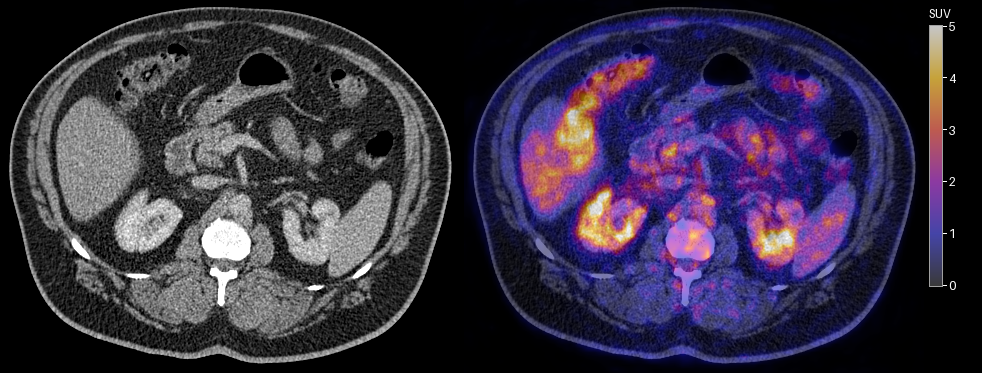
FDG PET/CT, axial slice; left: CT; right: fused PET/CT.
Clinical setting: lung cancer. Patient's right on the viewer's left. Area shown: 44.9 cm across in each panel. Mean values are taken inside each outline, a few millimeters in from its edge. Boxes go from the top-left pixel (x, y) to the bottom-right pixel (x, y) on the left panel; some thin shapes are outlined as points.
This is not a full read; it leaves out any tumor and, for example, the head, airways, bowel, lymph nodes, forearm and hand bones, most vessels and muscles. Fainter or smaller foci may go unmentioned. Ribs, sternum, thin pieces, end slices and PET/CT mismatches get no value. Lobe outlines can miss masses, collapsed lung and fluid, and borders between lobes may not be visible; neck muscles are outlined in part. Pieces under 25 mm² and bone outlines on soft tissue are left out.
Abdominal level.
[{"structure": "left adrenal gland", "location": "(272, 177) to (291, 184)"}, {"structure": "left kidney", "location": "(283, 199) to (339, 264)", "uptake": "SUVmean about 3.2"}, {"structure": "right kidney", "location": "(114, 189) to (182, 251)", "uptake": "SUVmean about 3.5"}, {"structure": "liver", "location": "(55, 97) to (139, 221)", "uptake": "SUVmean about 2.2 outside the foci"}, {"structure": "pancreas", "location": "(196, 122) to (233, 167)", "uptake": "SUVmean about 2.0"}, {"structure": "spleen", "location": "(328, 182) to (390, 276)", "uptake": "SUVmean about 1.8"}, {"structure": "stomach", "location": "(197, 49) to (293, 124)", "uptake": "SUVmean about 0.5"}, {"structure": "aorta", "location": "(229, 194) to (250, 215)", "uptake": "SUVmean about 2.6"}, {"structure": "inferior vena cava", "location": "(192, 174) to (221, 188)", "uptake": "SUVmean about 1.6"}, {"structure": "portal and splenic vein", "location": "(220, 134) to (259, 153)"}, {"structure": "left deep back muscles", "location": "(228, 279) to (305, 330)", "uptake": "SUVmean about 0.9"}, {"structure": "right deep back muscles", "location": "(135, 276) to (215, 321)", "uptake": "SUVmean about 0.7"}, {"structure": "left psoas", "location": "(252, 225) to (271, 264)", "uptake": "SUVmean about 0.8"}, {"structure": "right psoas", "location": "(179, 225) to (199, 259)", "uptake": "SUVmean about 0.9"}, {"structure": "vertebra", "location": "(202, 222) to (250, 259) and outline (211, 269) (218, 269) (220, 272) (236, 272) (235, 278) (228, 279) (225, 283) (224, 296) (222, 297) (224, 302) (221, 305) (217, 302) (219, 299) (219, 279) (215, 275) (211, 275)"}, {"structure": "right ribs", "location": "(71, 239) to (88, 258) and (126, 274) to (145, 278)"}, {"structure": "left ribs", "location": "(354, 263) to (372, 276) and (309, 285) to (322, 288)"}]
Increased uptake in or close to the left kidney lies at (297, 230) to (328, 253); peak over SUV 5, where the scale ends. Increased uptake in or close to the right kidney lies at (117, 226) to (139, 242), (122, 191) to (145, 228) and (150, 219) to (167, 241); brightest of these: peak over SUV 5, where the scale ends.
There is a focus of increased uptake at the edge of the liver (peak over SUV 5, where the scale ends), at (94, 97) to (129, 147). Focal uptake in the liver, at (110, 155) to (122, 165): peak SUV 4.6 in this picture.